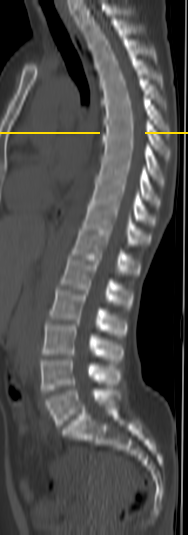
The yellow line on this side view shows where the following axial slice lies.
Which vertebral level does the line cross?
Level: T7.
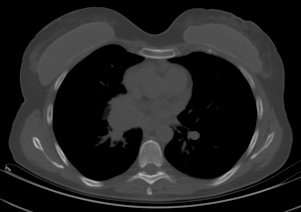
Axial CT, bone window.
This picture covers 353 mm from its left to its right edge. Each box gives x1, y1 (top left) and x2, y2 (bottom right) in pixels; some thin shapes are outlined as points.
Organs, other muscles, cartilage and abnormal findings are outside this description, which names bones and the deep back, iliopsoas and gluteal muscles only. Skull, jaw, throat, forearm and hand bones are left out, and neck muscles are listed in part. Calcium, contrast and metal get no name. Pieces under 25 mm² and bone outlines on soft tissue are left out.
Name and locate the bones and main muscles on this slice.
| Structure | Location |
|---|---|
| part of T6 | x1=147 y1=188 x2=150 y2=194 |
| T7 vertebra | x1=139 y1=140 x2=162 y2=166 and x1=128 y1=171 x2=174 y2=183 |
| left 4th rib | x1=240 y1=66 x2=254 y2=88 |
| left 5th rib | x1=257 y1=99 x2=262 y2=118 |
| left 6th rib | x1=247 y1=131 x2=257 y2=154 |
| left 7th rib | x1=209 y1=166 x2=239 y2=185 |
| right 4th rib | x1=54 y1=72 x2=66 y2=90 |
| right 5th rib | x1=47 y1=104 x2=52 y2=124 |
| right 6th rib | x1=55 y1=143 x2=67 y2=165 |
| right 7th rib | x1=80 y1=177 x2=102 y2=186 |
| sternum | x1=139 y1=47 x2=175 y2=59 |
| left scapula | x1=251 y1=133 x2=273 y2=157 |
| right scapula | x1=33 y1=137 x2=63 y2=168 |
| left deep back muscles | x1=154 y1=180 x2=186 y2=193 |
| right deep back muscles | x1=119 y1=180 x2=146 y2=192 |